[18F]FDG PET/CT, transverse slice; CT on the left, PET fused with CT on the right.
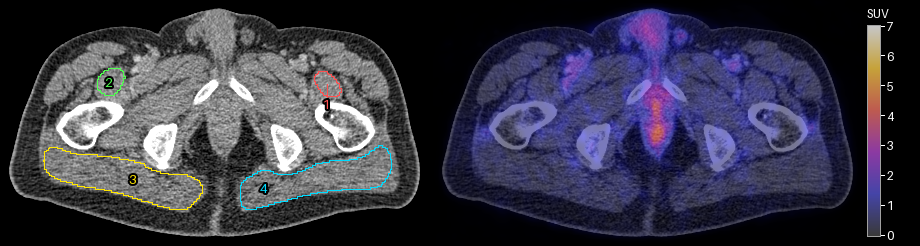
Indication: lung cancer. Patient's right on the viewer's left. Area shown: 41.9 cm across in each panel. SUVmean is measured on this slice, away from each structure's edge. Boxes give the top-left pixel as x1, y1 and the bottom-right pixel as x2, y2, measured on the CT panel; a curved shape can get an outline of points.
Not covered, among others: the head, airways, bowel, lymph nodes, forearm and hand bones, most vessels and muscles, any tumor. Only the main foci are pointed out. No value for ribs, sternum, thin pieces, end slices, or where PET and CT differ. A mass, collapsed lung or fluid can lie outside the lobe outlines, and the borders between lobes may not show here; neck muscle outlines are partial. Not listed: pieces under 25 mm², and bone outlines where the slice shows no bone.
Pelvis.
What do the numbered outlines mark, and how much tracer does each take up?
1: left iliopsoas, SUVmean about 0.8
2: right iliopsoas, SUVmean about 0.6
3: right gluteus maximus, SUVmean about 0.6
4: left gluteus maximus, SUVmean about 0.5
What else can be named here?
Left ischium: x1=271 y1=125 x2=301 y2=170; SUVmean about 1.0
Left pubic bone: x1=229 y1=76 x2=254 y2=104
Right ischium: x1=143 y1=123 x2=176 y2=169; SUVmean about 1.1
Right pubic bone: x1=194 y1=79 x2=217 y2=104
Left femur: x1=315 y1=102 x2=374 y2=150; SUVmean about 0.6
Right femur: x1=57 y1=101 x2=122 y2=148; SUVmean about 0.7
Further areas of uptake in the abdomen or pelvis: x1=221 y1=128 x2=227 y2=139; peak SUV 4.6 in this picture.